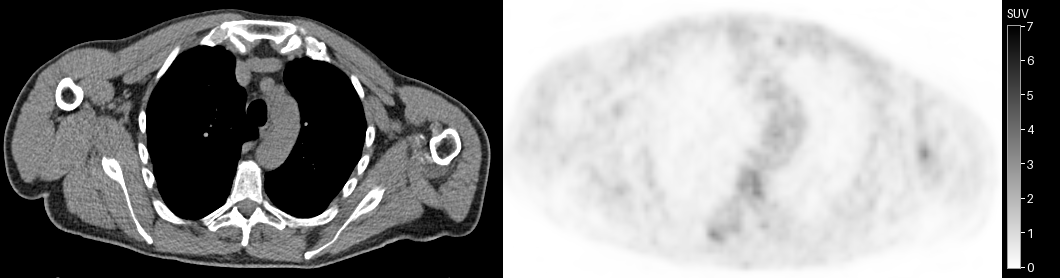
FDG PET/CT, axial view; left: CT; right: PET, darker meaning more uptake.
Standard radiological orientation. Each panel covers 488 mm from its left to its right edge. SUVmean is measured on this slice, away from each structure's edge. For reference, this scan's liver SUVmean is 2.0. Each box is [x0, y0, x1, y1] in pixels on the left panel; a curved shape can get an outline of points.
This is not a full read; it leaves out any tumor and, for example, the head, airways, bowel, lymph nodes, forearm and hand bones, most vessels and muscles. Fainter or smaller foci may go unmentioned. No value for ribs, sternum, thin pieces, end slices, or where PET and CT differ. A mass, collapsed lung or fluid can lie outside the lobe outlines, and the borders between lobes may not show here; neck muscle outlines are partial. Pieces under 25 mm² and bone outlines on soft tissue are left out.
The slice passes through the chest.
| Structure | Location | Uptake |
|---|---|---|
| left lower lobe | [281, 208, 308, 216] | - |
| right lower lobe | [211, 196, 227, 212] | - |
| left upper lobe | [264, 59, 365, 216] | SUVmean 0.4, well below the liver |
| right upper lobe | [146, 47, 257, 218] | SUVmean 0.3, well below the liver |
| aorta | [257, 97, 299, 169] | SUVmean 1.5, below the liver |
| left deep back muscles | [252, 224, 280, 246] | SUVmean 0.9 |
| right deep back muscles | [208, 225, 240, 246] | SUVmean 1.4 |
| left clavicle | [282, 35, 302, 51] | - |
| right clavicle | [231, 37, 244, 51] | - |
| left humerus | [430, 128, 460, 164] | SUVmean 0.6 |
| right humerus | [56, 77, 82, 110] | SUVmean 0.5 |
| left scapula | outline 377,186 384,190 375,206 352,220 332,242 307,258 307,252 333,239 362,200 | SUVmean 1.0 |
| right scapula | outline 104,157 116,160 132,210 140,226 151,238 150,242 139,232 122,188 106,173 | SUVmean 0.8 |
| sternum | [230, 20, 296, 42] | - |
| vertebrae (parts of two levels) | [232, 162, 262, 201] and [209, 208, 245, 230] and [251, 208, 283, 229] and [241, 222, 251, 244] | SUVmean 2.4 |
| right ribs | [200, 35, 211, 46] and [157, 50, 177, 78] and [140, 113, 145, 132] and [140, 144, 146, 163] and [143, 170, 153, 187] and [201, 199, 231, 223] and [155, 200, 185, 223] | - |
| left ribs | [308, 43, 330, 61] and [352, 77, 364, 98] and [366, 127, 373, 146] and [358, 156, 367, 173] and [343, 179, 356, 196] and outline 263,200 297,219 310,219 328,210 336,210 336,213 325,223 295,226 266,210 262,205 | - |